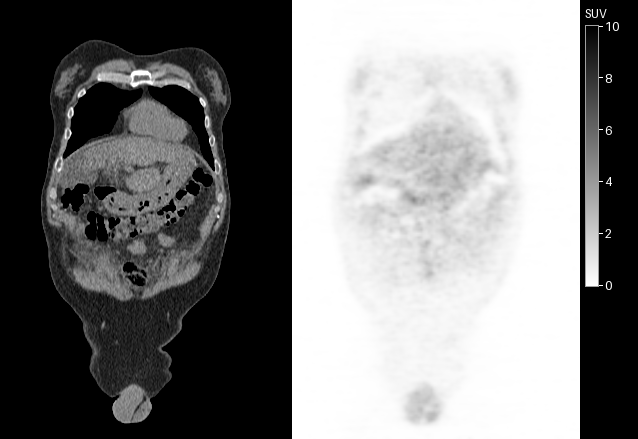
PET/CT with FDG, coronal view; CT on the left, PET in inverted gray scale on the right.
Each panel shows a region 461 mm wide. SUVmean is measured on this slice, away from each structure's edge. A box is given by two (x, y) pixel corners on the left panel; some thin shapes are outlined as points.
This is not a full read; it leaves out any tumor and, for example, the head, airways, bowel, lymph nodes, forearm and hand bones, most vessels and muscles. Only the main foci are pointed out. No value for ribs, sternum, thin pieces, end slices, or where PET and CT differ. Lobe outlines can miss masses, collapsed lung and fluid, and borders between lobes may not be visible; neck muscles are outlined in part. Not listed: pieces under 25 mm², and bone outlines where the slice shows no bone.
The plane lies in the front part of the trunk.
Structures:
- Gallbladder: (76, 169)-(95, 183); SUVmean 1.7
- Liver: (62, 137)-(193, 190); SUVmean 2.2
- Right middle lobe: outline (139, 94) (132, 102) (117, 111) (108, 132) (90, 136) (64, 155) (72, 134) (72, 118) (74, 107) (77, 103) (96, 103) (106, 99) (129, 98); SUVmean 0.3
- Left upper lobe: outline (151, 86) (153, 88) (179, 86) (197, 99) (197, 102) (202, 107) (203, 128) (207, 135) (213, 166) (204, 157) (198, 135) (191, 124) (181, 115) (174, 112) (167, 104) (151, 95) (149, 93); SUVmean 0.3
- Right upper lobe: (78, 84)-(141, 102); SUVmean 0.4
- Stomach: outline (177, 159) (188, 159) (191, 165) (191, 172) (173, 196) (163, 205) (138, 215) (117, 215) (107, 209) (104, 199) (113, 201) (115, 195) (148, 193) (159, 183) (166, 165); SUVmean 2.3; within 1 cm of its outline or inside it: peak SUV 4.6 in this picture
- Myocardium: (173, 118)-(188, 136)
- Right ventricle: (128, 99)-(181, 140); SUVmean 1.6
- Sternum: (130, 69)-(152, 87)
- Right ribs: (77, 90)-(84, 97) and (67, 109)-(72, 117) and (64, 129)-(70, 138) and (55, 158)-(61, 170)
- Left ribs: (200, 99)-(204, 106) and (204, 116)-(208, 127) and (209, 137)-(214, 145) and (215, 159)-(219, 170)